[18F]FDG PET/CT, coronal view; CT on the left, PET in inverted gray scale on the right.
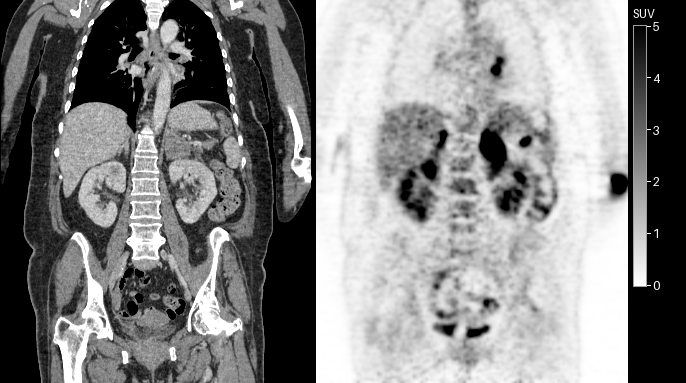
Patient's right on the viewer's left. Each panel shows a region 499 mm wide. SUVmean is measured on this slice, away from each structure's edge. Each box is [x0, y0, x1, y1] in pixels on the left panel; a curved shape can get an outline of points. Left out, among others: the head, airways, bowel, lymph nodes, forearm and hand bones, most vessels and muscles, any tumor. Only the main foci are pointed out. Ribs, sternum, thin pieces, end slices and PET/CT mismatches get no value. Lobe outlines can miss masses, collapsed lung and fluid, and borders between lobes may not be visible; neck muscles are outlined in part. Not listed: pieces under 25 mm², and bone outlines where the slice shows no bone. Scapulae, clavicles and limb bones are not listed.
The plane lies in the middle of the trunk.
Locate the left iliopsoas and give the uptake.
Outline 162,177 171,210 184,235 189,265 194,267 201,262 207,248 210,248 212,252 209,273 195,293 190,290 169,251 163,227 164,217 160,210 163,194 159,190 159,181 and [213, 341, 222, 356]; SUVmean 1.1.
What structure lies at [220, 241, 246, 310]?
Left gluteus medius, SUVmean 0.7.
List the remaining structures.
Right ribs: [100, 1, 109, 8] and [88, 19, 93, 25] and [82, 35, 86, 43] and [77, 51, 81, 58] and [72, 67, 76, 76] and [69, 82, 74, 91] and [65, 101, 69, 111] and [59, 122, 62, 133] and [54, 147, 58, 155]
Right adrenal gland: [117, 136, 128, 154]; overlapped by the focus
Left kidney: [169, 159, 217, 223]; SUVmean 3.5
Left upper lobe: [162, 0, 225, 81]; SUVmean 0.6
Left lower lobe: [171, 74, 229, 108]; SUVmean 0.8
Liver: [59, 102, 128, 196]; SUVmean 2.3
Left ribs: [164, 0, 167, 5] and [204, 11, 212, 16] and [216, 32, 221, 40] and [221, 49, 226, 56] and [225, 64, 229, 71] and [227, 78, 231, 86] and [230, 93, 234, 103] and [233, 114, 237, 123] and [238, 136, 241, 145] and [242, 157, 245, 166]
Left gluteus minimus: [214, 269, 231, 312]; SUVmean 0.6
Right hip bone: outline 75,232 81,233 87,244 89,270 101,289 102,305 111,330 111,338 99,336 100,324 95,318 85,318 82,312 88,300 88,279 83,262 82,249 77,241 71,238 and [122, 351, 128, 363]; SUVmean 1.5
Left iliac or femoral vein: [183, 287, 190, 300] and [160, 250, 167, 259]
Right middle lobe: outline 116,57 117,60 98,64 83,71 81,75 77,75 80,62 97,61 98,59 115,59
Right kidney: [77, 161, 125, 226]; SUVmean 4.4
Aorta: [153, 68, 170, 131] and [160, 20, 177, 46]; SUVmean 1.7
Pancreas: [204, 141, 213, 148] and [195, 146, 201, 154]; no mean, as the focus overlaps it
Right iliopsoas: outline 127,183 129,184 128,232 123,243 123,249 103,288 91,273 88,254 92,250 97,259 103,265 106,264 108,241 124,200; SUVmean 1.1
Right gluteus minimus: outline 82,277 85,278 87,287 86,303 78,315 65,316 71,313 77,305 77,299 82,288; SUVmean 0.8
Right iliac or femoral vein: outline 124,252 128,252 125,264 118,272 114,286 110,288 108,286 110,274
Right gluteus medius: [53, 241, 81, 320]; SUVmean 0.8
Spleen: [169, 102, 217, 129] and [223, 136, 239, 167]; SUVmean 2.4 outside the focus
Stomach: [169, 116, 178, 129]
Portal and splenic vein: [193, 140, 203, 145]
Right upper lobe: [80, 0, 145, 61]; SUVmean 0.5
Right lower lobe: [70, 61, 142, 129]; SUVmean 0.7
Left hip bone: outline 216,226 226,231 228,237 228,240 223,240 220,243 217,252 217,263 215,264 213,296 217,302 217,308 205,308 197,313 196,316 192,316 188,331 188,314 197,291 209,275 212,267 213,250 210,243 210,233 and [169, 347, 175, 360]; SUVmean 1.5
Vertebrae (parts of 10 levels): [145, 0, 162, 11] and [147, 12, 160, 23] and [150, 24, 156, 28] and [141, 125, 151, 133] and [135, 134, 156, 151] and [131, 155, 158, 172] and [130, 177, 159, 193] and [129, 200, 160, 217] and [127, 222, 163, 240] and [127, 241, 164, 258]; SUVmean 2.3
Pulmonary artery: [169, 41, 184, 51]; SUVmean 1.8
Left iliac or femoral artery: outline 169,254 172,257 180,275 184,279 185,286 183,286 178,278 174,268 169,264
Increased uptake in or close to the left kidney lies at [183, 187, 206, 210] and [197, 169, 209, 185]; brightest of these: peak above SUV 5, the top of the scale. On PET there is increased uptake at [83, 169, 109, 219], [104, 159, 120, 179] and [105, 192, 109, 196], in or next to the right kidney (brightest of these: peak above SUV 5, the top of the scale).
A focus of increased uptake lies at the level of the abdomen, 25 cm left of the midline, at [295, 174, 311, 194]; peak above SUV 5, the top of the scale. There is a focus of increased uptake at the edge of the right adrenal gland (peak above SUV 5, the top of the scale), at [120, 130, 131, 148]. There is a focus of increased uptake in the chest, left of the midline, next to the left upper lobe (peak above SUV 5, the top of the scale), at [174, 55, 188, 78]. There is a focus of increased uptake at the edge of the pancreas (peak above SUV 5, the top of the scale), at [204, 136, 214, 146]. Focal uptake over the spleen, at [183, 126, 185, 128]: peak SUV 4.2 in this picture.
There is also increased uptake at [163, 129, 190, 176], [151, 326, 171, 336], [125, 324, 138, 334], [218, 202, 232, 213], [168, 299, 176, 306] and [122, 312, 126, 316] (brightest of these: peak above SUV 5, the top of the scale).